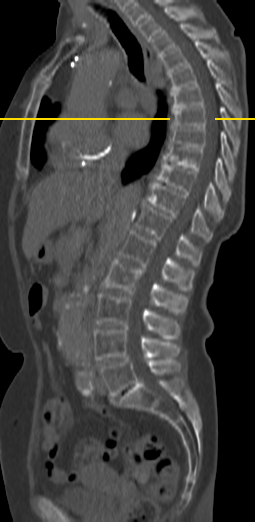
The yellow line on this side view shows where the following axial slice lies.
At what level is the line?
The line crosses the T7 vertebral body.
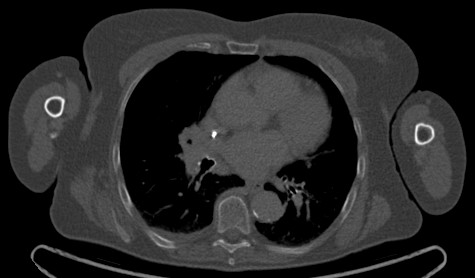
Transverse CT slice, bone window.
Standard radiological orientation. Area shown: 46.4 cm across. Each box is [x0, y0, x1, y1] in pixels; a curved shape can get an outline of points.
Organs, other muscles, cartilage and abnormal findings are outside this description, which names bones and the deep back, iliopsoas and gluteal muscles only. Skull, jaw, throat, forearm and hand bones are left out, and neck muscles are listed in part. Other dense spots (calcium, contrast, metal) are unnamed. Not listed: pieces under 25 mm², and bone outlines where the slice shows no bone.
The part of T6 is at [229, 258, 233, 264]. The T7 vertebra is at [219, 195, 248, 233] and [213, 238, 248, 251]. Left rib 4 at [320, 66, 342, 93]. Left rib 5 at [354, 120, 361, 139]. The left rib 6 is at [357, 157, 364, 177]. The left rib 7 is at [340, 188, 355, 224]. The left rib 8 is at [274, 246, 308, 253]. Right rib 4 at [120, 72, 144, 114]. The right rib 5 is at [112, 145, 119, 171]. Right rib 6 at [119, 183, 131, 216]. Right rib 7: [149, 231, 176, 247]. Sternum at [227, 41, 257, 53]. Left humerus: [414, 122, 434, 145]. Right humerus: [44, 95, 64, 118]. Right scapula: [119, 228, 127, 240]. Left paraspinal muscles at [237, 249, 270, 261]. Right paraspinal muscles at [194, 248, 225, 261].